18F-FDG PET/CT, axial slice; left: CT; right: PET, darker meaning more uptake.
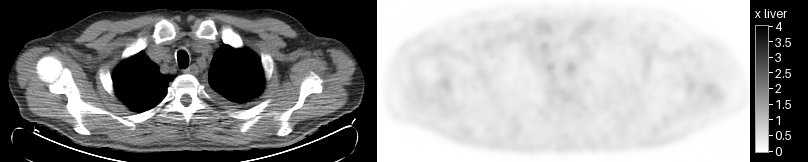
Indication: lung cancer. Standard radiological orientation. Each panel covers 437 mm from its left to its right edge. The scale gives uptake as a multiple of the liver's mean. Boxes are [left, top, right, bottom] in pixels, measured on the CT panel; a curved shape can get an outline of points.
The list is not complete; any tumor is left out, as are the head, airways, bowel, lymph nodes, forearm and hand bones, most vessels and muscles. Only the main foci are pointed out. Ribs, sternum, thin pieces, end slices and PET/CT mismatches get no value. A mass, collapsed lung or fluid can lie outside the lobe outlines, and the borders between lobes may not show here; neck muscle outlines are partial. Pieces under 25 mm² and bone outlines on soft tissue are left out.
The slice passes through the chest.
On this slice:
Left upper lobe: [209, 45, 262, 100]; mean uptake 0.3 times the liver's
Right upper lobe: [114, 53, 170, 110]; mean uptake 0.3 times the liver's
Left deep back muscles: [192, 111, 217, 133]; mean uptake 0.4 times the liver's
Right deep back muscles: [157, 112, 183, 133]; mean uptake 0.4 times the liver's
Left clavicle: [196, 21, 218, 39]; mean uptake 0.7 times the liver's
Right clavicle: [151, 21, 175, 42]; mean uptake 0.7 times the liver's
Right humerus: [37, 56, 67, 85]; mean uptake 0.2 times the liver's
Left scapula: outline 310,73 320,79 322,89 306,96 302,106 294,110 287,120 290,130 280,134 280,118 297,102 301,84 and [247, 119, 256, 126]; mean uptake 0.6 times the liver's
Right scapula: outline 66,71 71,74 84,101 122,121 106,113 85,112 81,116 81,122 88,132 77,131 76,121 67,108 67,96 54,93 50,89 50,85 58,82; mean uptake 0.7 times the liver's
Vertebrae (parts of two levels): [173, 75, 196, 86] and outline 194,87 196,97 207,107 197,108 187,120 181,111 163,111 165,106 174,100 177,90
Right ribs: [123, 39, 145, 57] and [101, 73, 112, 93] and outline 169,88 173,91 172,97 162,104 157,111 140,121 131,119 131,116 139,115 155,108 167,95
Left ribs: [223, 30, 241, 47] and [262, 55, 272, 77] and [199, 87, 209, 98] and [233, 102, 265, 117]